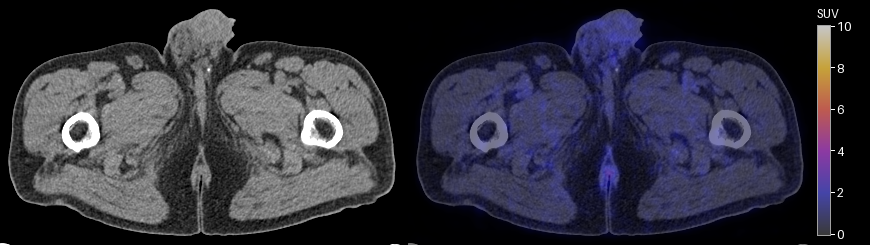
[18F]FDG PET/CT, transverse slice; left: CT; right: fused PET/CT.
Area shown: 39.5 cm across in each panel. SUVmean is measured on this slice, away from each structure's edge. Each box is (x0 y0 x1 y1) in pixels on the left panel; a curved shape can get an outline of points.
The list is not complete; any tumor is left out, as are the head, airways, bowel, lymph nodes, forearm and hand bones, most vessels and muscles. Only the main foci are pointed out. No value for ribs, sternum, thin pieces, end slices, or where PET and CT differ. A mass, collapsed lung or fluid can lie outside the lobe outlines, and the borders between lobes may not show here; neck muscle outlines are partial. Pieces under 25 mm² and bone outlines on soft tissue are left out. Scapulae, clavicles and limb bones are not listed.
Upper thighs.
Left gluteus maximus, (235 160 370 217), mean SUV 0.7. The right gluteus maximus is at (44 166 163 217), mean SUV 0.7.